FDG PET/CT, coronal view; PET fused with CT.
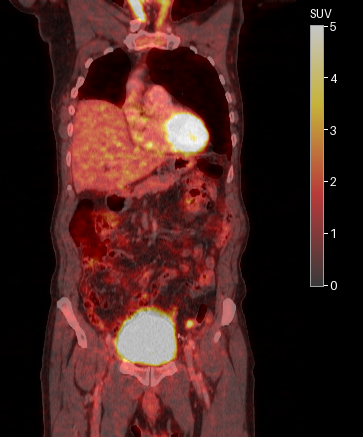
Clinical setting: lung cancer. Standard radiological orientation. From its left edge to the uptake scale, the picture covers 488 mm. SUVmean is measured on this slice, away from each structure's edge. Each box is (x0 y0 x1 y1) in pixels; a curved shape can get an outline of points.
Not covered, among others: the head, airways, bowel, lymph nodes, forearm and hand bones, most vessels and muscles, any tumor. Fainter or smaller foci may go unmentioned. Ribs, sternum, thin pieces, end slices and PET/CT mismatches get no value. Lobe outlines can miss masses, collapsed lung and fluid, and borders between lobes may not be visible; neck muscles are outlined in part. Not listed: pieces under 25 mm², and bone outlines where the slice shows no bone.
The plane lies in the front part of the trunk.
On this slice:
Urinary bladder: (117 321 175 365); peak above SUV 5, the top of the scale
Liver: (72 99 174 192); SUVmean 2.1
Right middle lobe: (105 98 123 106)
Left upper lobe: (148 49 231 155); SUVmean 0.4
Right upper lobe: (78 49 129 98); SUVmean 0.4
Pancreas: (131 174 179 198); SUVmean 1.6
Stomach: (105 191 130 211) and (168 156 195 173); SUVmean 1.0
Myocardium: (166 109 209 153); above SUV 5, the top of the scale
Right atrium: (123 101 144 132); SUVmean 2.3
Left ventricle: (178 118 204 147); above SUV 5, the top of the scale
Right ventricle: (133 99 179 153); SUVmean 2.2
Aorta: (126 69 143 102); SUVmean 1.4
Left external iliac artery: (188 339 193 348)
Right external iliac artery: (105 332 110 342)
Left external iliac or femoral vein: (183 343 195 378)
Right external iliac or femoral vein: (108 338 115 353)
Portal and splenic vein: (106 161 122 168)
Pulmonary artery: (147 84 169 100); SUVmean 1.8
Right gluteus minimus: (61 315 71 344)
Left iliopsoas: (196 309 223 380); SUVmean 0.8
Right iliopsoas: (75 317 105 389); SUVmean 1.0
Left pubic bone: (150 360 176 385); SUVmean 1.5
Left ilium: (221 298 235 325) and (213 330 220 342); SUVmean 1.1
Right ilium: outline 62,296 66,296 69,300 72,314 85,336 85,346 83,348 77,340 75,330 68,323 63,311 56,305 57,300; SUVmean 1.2
Right pubic bone: (119 358 148 385); SUVmean 1.5
Right clavicle: (130 19 140 31)
Sternum: (133 30 168 50)
Right ribs: (102 47 111 53) and (84 58 91 67) and (76 77 83 89) and (70 88 76 97) and (68 105 73 113) and (68 124 71 134) and (66 152 69 164)
Left ribs: (190 47 196 52) and (208 56 214 65) and (219 75 224 83) and (226 92 231 102) and (229 113 233 121) and (232 133 235 145) and (227 167 232 181)
Increased uptake in or close to the urinary bladder lies at (116 309 174 365); peak above SUV 5, the top of the scale.
Focal uptake in the lower neck, right of the midline, next to the right clavicle, at (127 0 145 22): peak above SUV 5, the top of the scale. There is a focus of increased uptake in the lower neck, left of the midline (peak SUV 4.2 in this picture), at (157 0 169 25).